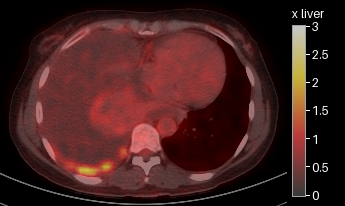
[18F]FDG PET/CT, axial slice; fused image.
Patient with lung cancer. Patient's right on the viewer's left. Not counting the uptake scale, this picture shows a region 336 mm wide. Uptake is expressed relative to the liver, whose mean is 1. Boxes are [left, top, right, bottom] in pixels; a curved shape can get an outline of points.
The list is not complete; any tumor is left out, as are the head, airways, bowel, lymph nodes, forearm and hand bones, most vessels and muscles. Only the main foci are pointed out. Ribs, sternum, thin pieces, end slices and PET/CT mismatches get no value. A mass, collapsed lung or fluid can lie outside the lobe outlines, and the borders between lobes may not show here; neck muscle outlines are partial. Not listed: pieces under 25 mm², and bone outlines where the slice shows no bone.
Thoracic level.
| Structure | Location | Uptake |
|---|---|---|
| left lower lobe | [162, 91, 248, 171] | mean uptake 0.3 times the liver's |
| left upper lobe | [220, 41, 250, 93] | - |
| myocardium | outline 211,45 224,57 225,80 212,101 195,105 192,101 204,98 216,87 221,74 219,57 211,51 201,54 177,79 175,70 189,54 | - |
| left atrium | [159, 84, 190, 101] | - |
| right atrium | [139, 59, 174, 90] | mean uptake 0.7 times the liver's |
| left ventricle | [178, 52, 220, 100] | mean uptake 0.7 times the liver's |
| right ventricle | [153, 34, 211, 72] | mean uptake 0.7 times the liver's |
| aorta | [157, 117, 175, 136] | mean uptake 0.8 times the liver's |
| left deep back muscles | [150, 167, 183, 186] | mean uptake 0.3 times the liver's |
| right deep back muscles | [111, 167, 142, 186] | mean uptake 0.3 times the liver's |
| sternum | [138, 28, 153, 33] | - |
| vertebra | [131, 124, 159, 152] and [133, 159, 159, 173] | mean uptake 0.8 times the liver's |
| right ribs | [61, 29, 87, 50] and [39, 68, 47, 87] and [37, 104, 41, 124] and [43, 139, 55, 161] and [71, 173, 101, 184] | - |
| left ribs | [211, 29, 234, 47] and [246, 68, 253, 86] and [249, 102, 253, 120] and [234, 136, 247, 157] and [189, 173, 211, 180] | - |
Focal uptake in the chest, right of the midline, next to a right rib, at [77, 166, 98, 174]: peak uptake 2.2 times the liver's mean. A focus of increased uptake lies in the chest, right of the midline, at [101, 162, 110, 170]; peak uptake 2.0 times the liver's mean.